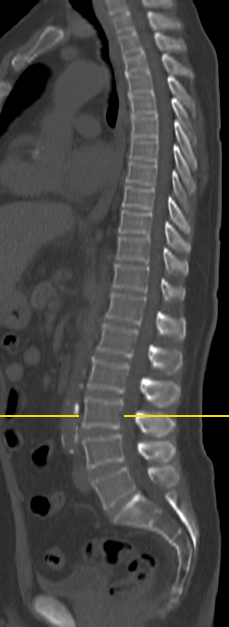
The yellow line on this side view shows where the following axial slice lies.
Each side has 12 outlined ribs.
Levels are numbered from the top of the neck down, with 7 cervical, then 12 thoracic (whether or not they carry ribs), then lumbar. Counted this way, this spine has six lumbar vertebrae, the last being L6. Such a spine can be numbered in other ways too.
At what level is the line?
Level: L4.
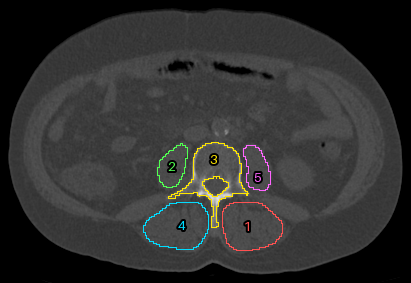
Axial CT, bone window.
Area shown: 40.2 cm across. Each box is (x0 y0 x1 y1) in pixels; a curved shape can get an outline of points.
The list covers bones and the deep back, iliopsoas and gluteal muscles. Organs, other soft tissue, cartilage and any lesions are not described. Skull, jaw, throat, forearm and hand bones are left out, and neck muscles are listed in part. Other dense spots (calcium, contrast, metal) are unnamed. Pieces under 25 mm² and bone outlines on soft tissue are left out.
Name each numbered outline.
1: left deep back muscles
2: right psoas
3: L4 vertebra
4: right deep back muscles
5: left psoas